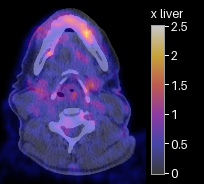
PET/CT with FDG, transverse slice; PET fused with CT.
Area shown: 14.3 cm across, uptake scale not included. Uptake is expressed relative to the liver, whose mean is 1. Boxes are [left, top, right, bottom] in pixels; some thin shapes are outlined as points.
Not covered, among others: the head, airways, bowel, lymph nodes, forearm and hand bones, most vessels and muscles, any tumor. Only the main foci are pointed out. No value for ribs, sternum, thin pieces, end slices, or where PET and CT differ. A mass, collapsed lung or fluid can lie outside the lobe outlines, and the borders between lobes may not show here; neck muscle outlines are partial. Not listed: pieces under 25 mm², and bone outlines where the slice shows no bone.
Level of the middle cervical spine.
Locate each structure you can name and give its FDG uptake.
Cervical vertebrae (parts of two levels): [65, 108, 78, 113] and outline 80,111 87,112 82,117 86,121 93,121 93,130 83,134 68,151 68,141 52,131 49,123 58,123 60,114 76,117
A focus of increased uptake lies at the level of the middle of the neck, over 4 cm in front of the spine, at [79, 24, 90, 40]; peak uptake 2.1 times the liver's mean.